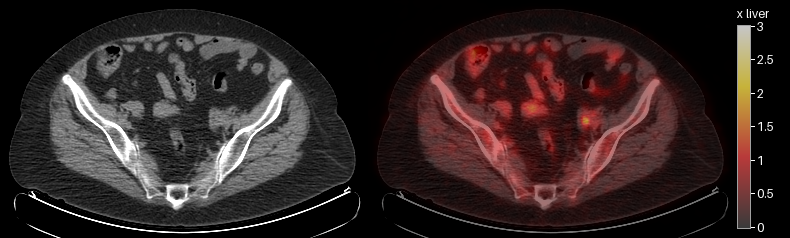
FDG PET/CT, axial slice; left: CT; right: fused PET/CT.
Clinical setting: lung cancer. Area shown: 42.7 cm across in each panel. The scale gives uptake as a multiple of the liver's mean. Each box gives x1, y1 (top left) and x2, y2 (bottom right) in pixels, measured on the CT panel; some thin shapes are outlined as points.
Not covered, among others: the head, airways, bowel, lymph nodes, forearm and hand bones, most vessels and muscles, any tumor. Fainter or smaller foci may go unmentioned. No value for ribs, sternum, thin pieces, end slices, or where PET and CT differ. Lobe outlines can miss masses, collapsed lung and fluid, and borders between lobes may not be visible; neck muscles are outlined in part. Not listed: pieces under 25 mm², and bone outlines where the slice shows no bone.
Pelvis.
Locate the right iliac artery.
At x1=126 y1=110 x2=133 y2=116.
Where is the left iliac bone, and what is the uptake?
Outline 285,79 291,83 282,97 277,116 252,136 241,161 219,181 218,164 224,147 239,130 251,125 265,113; about 0.7 x liver.
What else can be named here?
Right gluteus minimus: outline 63,89 70,92 76,107 99,130 100,134 75,118 63,96
Sacrum: outline 221,149 217,160 218,180 210,188 206,197 191,195 177,208 174,208 173,204 162,194 147,197 140,179 142,173 164,195 168,185 187,185 187,192 191,195 198,188 198,183 212,174 217,154; about 0.5 x liver
Left iliac artery: x1=217 y1=109 x2=225 y2=116
Left iliac vein: x1=217 y1=116 x2=230 y2=127
Right gluteus medius: x1=50 y1=101 x2=110 y2=153; about 0.4 x liver
Right iliopsoas muscle: x1=85 y1=90 x2=129 y2=125; about 0.4 x liver
Right iliac bone: outline 65,75 71,78 101,116 123,131 135,149 135,155 130,158 131,165 126,166 122,162 106,134 79,110 70,87 62,80; about 0.8 x liver
Left gluteus maximus: outline 290,155 294,157 294,163 287,170 224,198 216,200 211,197 216,188 251,163; about 0.3 x liver
Left gluteus minimus: outline 287,90 292,92 293,97 285,119 277,127 258,136 258,133 279,114
Left gluteus medius: x1=249 y1=98 x2=307 y2=156; about 0.3 x liver
Right gluteus maximus: outline 60,148 80,149 107,159 139,184 144,198 135,198 67,166 57,156 56,150; about 0.3 x liver
Right iliac vein: x1=133 y1=112 x2=138 y2=116
Left iliopsoas muscle: outline 276,83 278,88 264,112 252,123 236,128 226,110 235,107 241,112 247,111; about 0.3 x liver